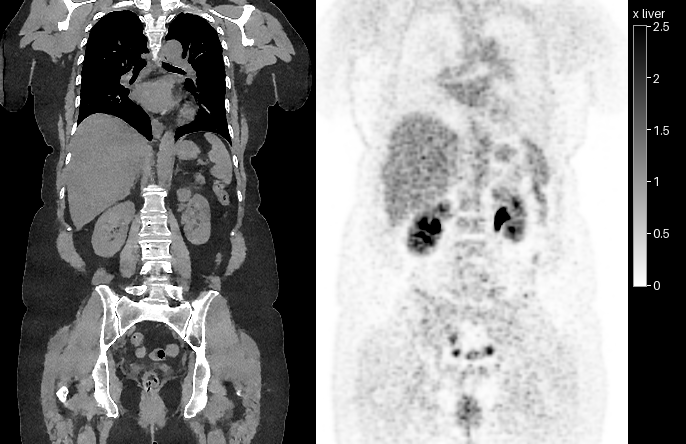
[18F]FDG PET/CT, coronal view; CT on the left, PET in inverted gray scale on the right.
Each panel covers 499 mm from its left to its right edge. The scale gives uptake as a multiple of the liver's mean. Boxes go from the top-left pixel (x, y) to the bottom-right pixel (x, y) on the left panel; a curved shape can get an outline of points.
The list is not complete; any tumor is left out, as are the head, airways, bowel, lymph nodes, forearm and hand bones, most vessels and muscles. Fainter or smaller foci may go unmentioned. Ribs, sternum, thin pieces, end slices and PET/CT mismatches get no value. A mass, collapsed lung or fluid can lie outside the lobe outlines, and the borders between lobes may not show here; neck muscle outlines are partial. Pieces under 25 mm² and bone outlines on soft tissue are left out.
The plane lies in the middle of the trunk.
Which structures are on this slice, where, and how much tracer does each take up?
On this slice:
- Left adrenal gland: (175, 164) to (181, 173)
- Right adrenal gland: (132, 169) to (139, 188)
- Left kidney: (177, 186) to (210, 243); mean uptake 1.4 times the liver's
- Right kidney: (91, 200) to (134, 255); mean uptake 1.9 times the liver's
- Liver: (65, 113) to (150, 227); mean uptake on this slice 1.0 times the whole liver's mean
- Left lower lobe: (175, 75) to (230, 142); mean uptake 0.3 times the liver's
- Right lower lobe: (77, 85) to (151, 138); mean uptake 0.2 times the liver's
- Right middle lobe: (80, 69) to (120, 90); mean uptake 0.2 times the liver's
- Left upper lobe: (166, 13) to (224, 84); mean uptake 0.2 times the liver's
- Right upper lobe: (82, 10) to (146, 73); mean uptake 0.2 times the liver's
- Pancreas: (196, 174) to (204, 182)
- Spleen: (204, 131) to (231, 183); mean uptake 0.9 times the liver's
- Stomach: (175, 140) to (198, 158); mean uptake 0.8 times the liver's
- Myocardium: (179, 106) to (192, 119)
- Left atrium: (136, 81) to (171, 109); mean uptake 1.0 times the liver's
- Aorta: (157, 130) to (174, 180) and (165, 40) to (181, 58); mean uptake 0.9 times the liver's
- Portal and splenic vein: (200, 160) to (207, 163)
- Pulmonary artery: (174, 59) to (187, 67) and (126, 75) to (128, 78)
- Left gluteus maximus: (230, 335) to (259, 443); mean uptake 0.3 times the liver's
- Right gluteus maximus: (44, 326) to (70, 443); mean uptake 0.3 times the liver's
- Left gluteus medius: (206, 298) to (245, 383); mean uptake 0.3 times the liver's
- Right gluteus medius: (58, 290) to (101, 379); mean uptake 0.2 times the liver's
- Left gluteus minimus: (213, 363) to (219, 372)
- Left psoas: (169, 215) to (189, 280); mean uptake 0.2 times the liver's
- Right psoas: (119, 219) to (139, 274); mean uptake 0.2 times the liver's
- Left hip bone: (183, 290) to (217, 417); mean uptake 0.4 times the liver's
- Right hip bone: (92, 285) to (119, 417); mean uptake 0.5 times the liver's
- Sacrum: (115, 296) to (191, 338); mean uptake 0.5 times the liver's
- Right femur: (57, 385) to (66, 400)
- Left scapula: outline (245, 4) (251, 4) (252, 6) (254, 6) (252, 8) (251, 12) (249, 13) (247, 19) (244, 21) (243, 24) (243, 32) (244, 34) (247, 38) (252, 40) (251, 44) (247, 44) (246, 45) (243, 44) (243, 34) (241, 33) (241, 30) (239, 28) (239, 26) (233, 20) (229, 19) (228, 17) (224, 17) (223, 15) (219, 14) (228, 16) (229, 18) (237, 18) (240, 14) (243, 13) (243, 8); mean uptake 0.3 times the liver's
- Right scapula: outline (63, 0) (73, 0) (75, 3) (90, 0) (77, 5) (69, 15) (67, 27) (65, 29) (58, 29) (58, 21) (64, 20) (68, 13) (67, 6); mean uptake 0.3 times the liver's
- Vertebrae (parts of 11 levels): (143, 0) to (149, 2) and (161, 0) to (167, 2) and (134, 0) to (149, 9) and (161, 0) to (178, 10) and (144, 15) to (165, 32) and (146, 33) to (162, 45) and (151, 46) to (158, 59) and (143, 185) to (160, 189) and (141, 193) to (165, 212) and (139, 215) to (170, 235) and (139, 240) to (170, 259) and (140, 261) to (170, 279) and (143, 284) to (166, 300) and (165, 285) to (182, 300) and (124, 286) to (145, 294); mean uptake 0.6 times the liver's
- Right ribs: (115, 0) to (132, 7) and (94, 13) to (104, 18) and (139, 16) to (143, 20) and (85, 24) to (90, 30) and (80, 38) to (86, 48) and (77, 55) to (82, 64) and (76, 75) to (81, 84) and (75, 96) to (79, 105) and (71, 123) to (76, 134) and (65, 153) to (69, 164) and (60, 189) to (64, 198)
- Left ribs: (166, 14) to (173, 22) and (202, 14) to (213, 22) and (216, 26) to (222, 33) and (222, 41) to (226, 48) and (224, 56) to (228, 67) and (225, 76) to (229, 88) and (225, 99) to (228, 112) and (228, 125) to (231, 135) and (233, 155) to (236, 167) and (237, 191) to (241, 200)
Increased uptake in or close to the left kidney lies at (178, 208) to (193, 229), (191, 226) to (198, 234) and (197, 201) to (202, 208); brightest of these: peak over 2.5 x liver, where the scale ends. On PET there is increased uptake at (96, 231) to (117, 244), (97, 240) to (105, 245) and (101, 216) to (123, 234), in or next to the right kidney (highest among them: peak over 2.5 x liver, where the scale ends).
There is also increased uptake at (171, 348) to (174, 353) (peak over 2.5 x liver, where the scale ends), outside the named organs.